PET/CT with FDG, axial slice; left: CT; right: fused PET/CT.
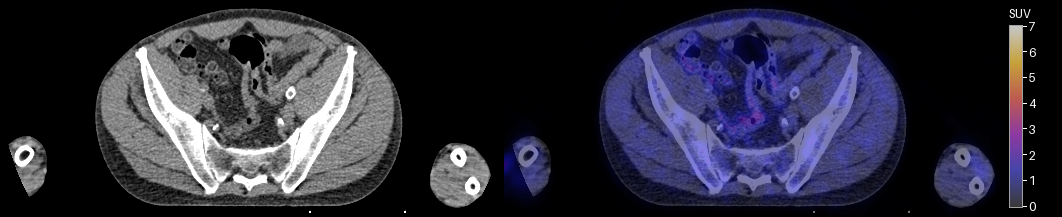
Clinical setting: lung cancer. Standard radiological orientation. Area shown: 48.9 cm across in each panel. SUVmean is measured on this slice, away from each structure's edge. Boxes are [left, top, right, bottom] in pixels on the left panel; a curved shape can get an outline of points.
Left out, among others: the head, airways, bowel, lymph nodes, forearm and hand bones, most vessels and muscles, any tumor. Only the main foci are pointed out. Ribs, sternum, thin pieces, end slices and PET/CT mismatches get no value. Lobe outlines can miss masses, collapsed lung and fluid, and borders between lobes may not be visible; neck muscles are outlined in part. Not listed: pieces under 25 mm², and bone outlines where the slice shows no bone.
The slice passes through the pelvis.
| Structure | Location | Uptake |
|---|---|---|
| left iliac artery | [285, 86, 295, 98] | - |
| right iliac artery | [200, 82, 207, 92] | - |
| left iliac vein | [282, 102, 295, 121] | - |
| right iliac vein | [202, 93, 213, 109] | - |
| left deep back muscles | [256, 185, 276, 195] | - |
| right deep back muscles | [222, 182, 242, 195] | - |
| left gluteus maximus | outline 368,157 373,157 372,167 359,178 316,192 300,192 303,185 314,177 346,170 | SUVmean 0.7 |
| right gluteus maximus | outline 123,151 160,170 187,177 198,190 187,192 139,175 126,161 | SUVmean 0.7 |
| left gluteus medius | outline 373,70 383,76 389,91 389,124 383,138 372,149 350,161 326,169 314,169 320,154 367,109 | SUVmean 1.0 |
| right gluteus medius | outline 119,68 124,74 124,98 129,109 148,130 178,151 181,166 170,167 154,161 123,145 111,132 103,112 103,94 106,82 | SUVmean 0.9 |
| left gluteus minimus | outline 359,59 372,66 366,99 355,119 336,132 334,128 354,93 354,62 | SUVmean 1.0 |
| right gluteus minimus | outline 130,60 135,60 138,66 142,95 161,123 162,132 143,119 131,99 125,76 126,63 | SUVmean 0.7 |
| left iliopsoas | [294, 50, 347, 116] | SUVmean 0.8 |
| right iliopsoas | [150, 53, 199, 112] | SUVmean 0.8 |
| left ilium | outline 348,46 355,53 346,109 313,159 306,176 290,192 285,192 282,182 293,164 300,128 320,109 336,85 347,62 | SUVmean 1.1 |
| right ilium | outline 140,48 144,48 145,58 170,101 198,123 204,159 216,182 213,192 207,192 194,178 176,143 151,109 143,84 142,65 136,55 | SUVmean 1.1 |
| sacrum | [203, 130, 296, 181] and [234, 174, 266, 190] | SUVmean 1.1 |